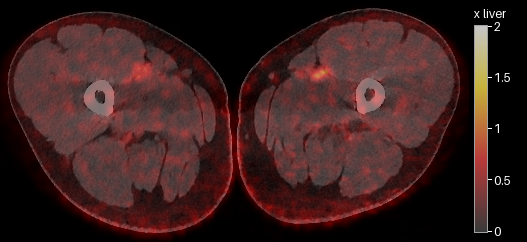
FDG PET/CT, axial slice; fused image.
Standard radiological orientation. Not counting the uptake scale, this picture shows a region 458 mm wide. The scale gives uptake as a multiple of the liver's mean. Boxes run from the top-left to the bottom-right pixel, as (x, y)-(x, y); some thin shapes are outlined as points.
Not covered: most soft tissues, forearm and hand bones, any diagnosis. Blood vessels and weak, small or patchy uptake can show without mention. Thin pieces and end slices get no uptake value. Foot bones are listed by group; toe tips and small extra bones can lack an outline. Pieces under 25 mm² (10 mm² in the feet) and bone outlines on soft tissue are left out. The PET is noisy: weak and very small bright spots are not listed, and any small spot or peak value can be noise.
Thighs.
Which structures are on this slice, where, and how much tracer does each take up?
On this slice:
- Left femur: (356, 77)-(384, 113); mean uptake 0.3 times the liver's
- Right femur: (83, 79)-(114, 115); mean uptake 0.2 times the liver's